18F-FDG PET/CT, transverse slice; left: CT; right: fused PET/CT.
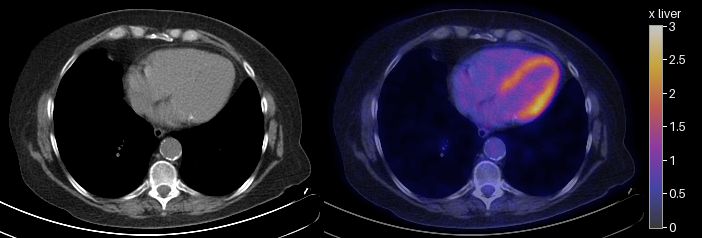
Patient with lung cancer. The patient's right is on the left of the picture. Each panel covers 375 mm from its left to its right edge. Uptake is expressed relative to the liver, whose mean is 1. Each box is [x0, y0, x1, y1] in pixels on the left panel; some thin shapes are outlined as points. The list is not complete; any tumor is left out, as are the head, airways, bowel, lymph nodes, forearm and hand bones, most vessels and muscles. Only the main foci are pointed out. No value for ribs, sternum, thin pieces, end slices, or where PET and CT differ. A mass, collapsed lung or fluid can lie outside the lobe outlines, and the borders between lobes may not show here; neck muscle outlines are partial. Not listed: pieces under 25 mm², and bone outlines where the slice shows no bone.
Chest.
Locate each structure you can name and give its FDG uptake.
Lower lobe of the left lung [172, 79, 262, 194]: about 0.2 x liver. Lower lobe of the right lung, [53, 80, 156, 197], about 0.2 x liver. The middle lobe of the right lung is at [57, 51, 120, 96], about 0.1 x liver. Heart muscle, outline 213,56 225,58 233,65 234,84 226,103 217,114 208,120 193,122 189,117 209,110 219,100 230,77 229,67 223,62 212,62 204,66 173,96 170,88 193,66, up to 2.7 x liver. Left atrium, [152, 98, 188, 124], about 0.8 x liver. Right atrium [126, 65, 168, 111]: about 0.8 x liver. The left ventricle is at [174, 62, 229, 116], about 1.1 x liver. Right ventricle [149, 49, 213, 88]: about 0.8 x liver. Aorta, [160, 136, 182, 158], about 0.7 x liver. The left paraspinal muscles are at [168, 197, 210, 213], about 0.3 x liver. Right paraspinal muscles [121, 199, 159, 213]: about 0.3 x liver. Sternum: [150, 34, 168, 38]. The vertebrae (parts of two levels) are at [150, 161, 177, 194] and [151, 195, 176, 207]. Right ribs: [61, 56, 74, 75] and [48, 99, 52, 117] and [51, 135, 58, 156] and [69, 177, 93, 199] and [125, 182, 148, 198]. The left ribs are at [244, 63, 253, 77] and [261, 98, 266, 113] and [262, 135, 267, 152] and [228, 177, 253, 199] and [177, 181, 193, 192].